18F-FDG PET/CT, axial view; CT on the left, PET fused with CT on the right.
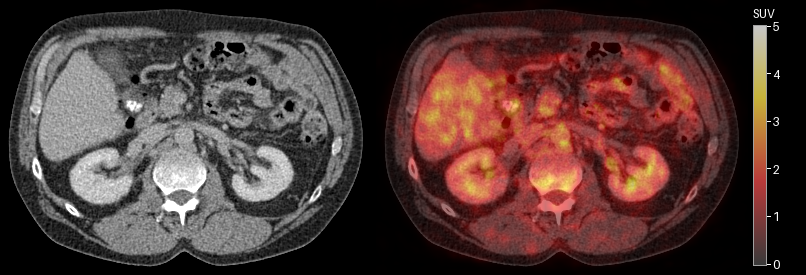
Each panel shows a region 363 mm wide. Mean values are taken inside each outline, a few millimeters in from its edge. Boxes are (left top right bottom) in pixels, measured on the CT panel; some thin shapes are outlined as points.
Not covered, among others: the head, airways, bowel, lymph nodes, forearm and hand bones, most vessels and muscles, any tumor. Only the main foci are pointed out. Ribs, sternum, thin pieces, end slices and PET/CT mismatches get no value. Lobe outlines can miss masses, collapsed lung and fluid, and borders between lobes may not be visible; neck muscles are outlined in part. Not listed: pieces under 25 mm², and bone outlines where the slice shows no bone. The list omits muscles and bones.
Abdominal level.
[{"structure": "gallbladder", "location": "(99 48 127 80)"}, {"structure": "left kidney", "location": "(231 145 294 201)", "uptake": "SUVmean about 2.3"}, {"structure": "right kidney", "location": "(70 148 132 203)", "uptake": "SUVmean about 2.2"}, {"structure": "liver", "location": "(39 51 123 160)", "uptake": "SUVmean about 2.2"}, {"structure": "pancreas", "location": "(154 85 180 117)", "uptake": "SUVmean about 2.1"}, {"structure": "aorta", "location": "(174 125 193 144)", "uptake": "SUVmean about 2.5"}, {"structure": "inferior vena cava", "location": "(139 124 164 143)", "uptake": "SUVmean about 1.8"}]